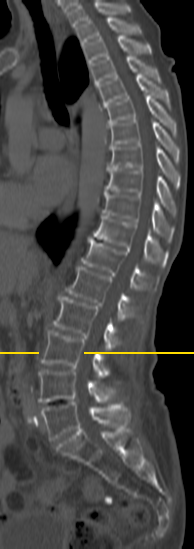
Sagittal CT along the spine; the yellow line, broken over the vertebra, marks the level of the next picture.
The line runs through the body of L3.
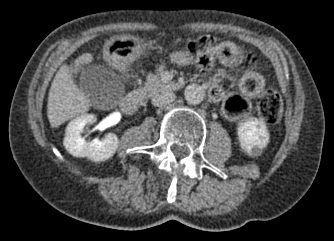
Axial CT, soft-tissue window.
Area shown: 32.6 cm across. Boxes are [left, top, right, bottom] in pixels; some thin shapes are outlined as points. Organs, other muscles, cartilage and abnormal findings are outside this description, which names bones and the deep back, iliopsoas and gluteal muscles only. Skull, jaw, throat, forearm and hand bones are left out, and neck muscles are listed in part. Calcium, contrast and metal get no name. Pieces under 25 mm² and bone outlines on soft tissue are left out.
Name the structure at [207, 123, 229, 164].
Left psoas.
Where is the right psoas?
At [121, 119, 153, 150].
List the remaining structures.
L3 vertebra: outline 176,108 195,111 203,119 206,132 201,153 226,178 207,167 201,168 200,178 193,176 190,165 179,162 190,155 186,144 171,142 169,145 177,164 166,155 153,159 146,152 127,152 136,146 155,145 161,138 165,114
Part of L2: [167, 179, 175, 201] and [159, 159, 169, 170] and [184, 165, 192, 176]
Right deep back muscles: [104, 157, 163, 210]
Left deep back muscles: [181, 176, 244, 210]
Right 12th rib: [53, 148, 61, 158]